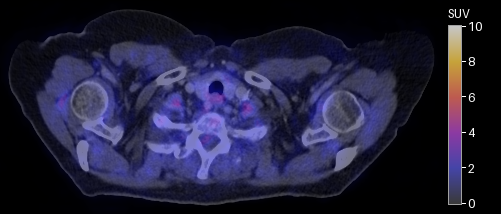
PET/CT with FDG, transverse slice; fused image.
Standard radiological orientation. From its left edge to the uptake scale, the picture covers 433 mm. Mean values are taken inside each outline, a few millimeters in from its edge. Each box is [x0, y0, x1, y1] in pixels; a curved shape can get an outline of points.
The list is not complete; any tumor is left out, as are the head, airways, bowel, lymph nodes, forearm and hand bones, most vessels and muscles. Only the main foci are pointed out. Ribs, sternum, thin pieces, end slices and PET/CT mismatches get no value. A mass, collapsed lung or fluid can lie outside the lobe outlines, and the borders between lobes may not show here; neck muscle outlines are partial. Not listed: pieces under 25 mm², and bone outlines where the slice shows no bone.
The slice passes through the thoracic inlet.
[{"structure": "left thyroid lobe", "location": "[213, 73, 235, 99]"}, {"structure": "right thyroid lobe", "location": "[195, 76, 212, 99]"}, {"structure": "left deep back muscles", "location": "[211, 156, 237, 178]", "uptake": "SUVmean about 1.5"}, {"structure": "right deep back muscles", "location": "[175, 154, 199, 177]", "uptake": "SUVmean about 1.6"}, {"structure": "left clavicle", "location": "[244, 72, 270, 89]"}, {"structure": "right clavicle", "location": "[156, 67, 186, 85]", "uptake": "SUVmean about 0.8"}, {"structure": "left humerus", "location": "[322, 91, 363, 133]", "uptake": "SUVmean about 0.6"}, {"structure": "right humerus", "location": "[71, 81, 107, 120]", "uptake": "SUVmean about 0.6"}, {"structure": "left scapula", "location": "[302, 123, 339, 145] and [335, 146, 358, 170]", "uptake": "SUVmean about 1.0"}, {"structure": "right scapula", "location": "[80, 118, 122, 143] and [76, 141, 89, 170]", "uptake": "SUVmean about 1.1"}, {"structure": "vertebrae (parts of three levels)", "location": "[201, 113, 223, 123] and outline 200,121 223,124 225,135 231,141 228,149 211,159 205,178 198,177 203,161 200,151 187,140 and [175, 141, 191, 158]"}, {"structure": "right ribs", "location": "[154, 113, 189, 129] and [147, 142, 177, 152]"}, {"structure": "left rib", "location": "[233, 127, 266, 140]"}]